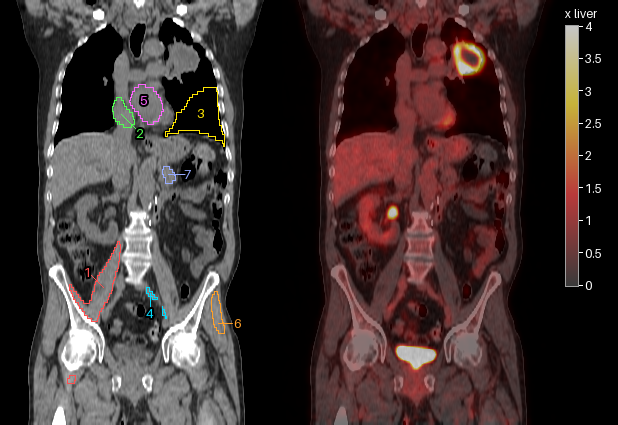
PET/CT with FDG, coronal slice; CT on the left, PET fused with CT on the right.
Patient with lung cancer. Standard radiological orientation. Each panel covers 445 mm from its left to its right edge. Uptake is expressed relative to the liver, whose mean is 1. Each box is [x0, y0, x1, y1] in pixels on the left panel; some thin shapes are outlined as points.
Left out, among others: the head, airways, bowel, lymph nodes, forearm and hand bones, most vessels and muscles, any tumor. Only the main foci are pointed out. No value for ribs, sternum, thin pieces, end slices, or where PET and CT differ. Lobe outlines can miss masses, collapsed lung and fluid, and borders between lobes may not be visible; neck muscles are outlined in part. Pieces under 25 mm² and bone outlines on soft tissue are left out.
The plane lies in the middle of the trunk.
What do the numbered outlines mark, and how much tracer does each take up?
1: right iliopsoas, mean uptake 0.4 times the liver's
2: right atrium, mean uptake 0.8 times the liver's
3: left lower lobe, mean uptake 0.2 times the liver's
4: left iliac artery
5: left atrium, mean uptake 0.8 times the liver's
6: left gluteus medius, mean uptake 0.3 times the liver's
7: pancreas, mean uptake 0.6 times the liver's
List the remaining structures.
Urinary bladder: [113, 344, 152, 361]; peak above 4 times the liver's mean, the top of the scale
Right kidney: [77, 194, 117, 243]; mean uptake 1.2 times the liver's
Liver: [52, 131, 119, 208] and [124, 147, 134, 165]; here 1.0 times the whole liver's mean
Right lower lobe: [55, 91, 112, 143]; mean uptake 0.2 times the liver's
Right middle lobe: [62, 69, 112, 102]; mean uptake 0.3 times the liver's
Left upper lobe: outline 195,44 199,44 204,50 205,58 208,59 211,66 216,86 203,86 202,90 197,90 196,93 192,93 188,97 180,111 175,111 172,103 167,99 166,87 163,81 172,81 173,78 177,78 179,83 182,84 181,75 195,75 196,72 200,71 204,56 200,47 195,46 and [159, 19, 193, 58]; mean uptake 0.4 times the liver's
Right upper lobe: [68, 25, 121, 74]; mean uptake 0.2 times the liver's
Stomach: [150, 134, 191, 161]; mean uptake 0.9 times the liver's
Myocardium: [155, 106, 174, 130]
Left ventricle: [159, 112, 163, 121]
Aorta: [138, 159, 155, 208] and [143, 41, 164, 55]; mean uptake 0.8 times the liver's
Right iliac artery: [107, 287, 120, 308]
Left iliac vein: [136, 281, 146, 290]
Left external iliac vein: [162, 319, 167, 327]
Right iliac vein: [115, 272, 123, 290] and [102, 309, 108, 321]
Inferior vena cava: [113, 125, 131, 190]; mean uptake 0.8 times the liver's
Pulmonary artery: [128, 62, 163, 80]; mean uptake 0.7 times the liver's
Right gluteus medius: [42, 291, 58, 343]; mean uptake 0.3 times the liver's
Left gluteus minimus: [202, 300, 216, 343]; mean uptake 0.2 times the liver's
Right gluteus minimus: outline 57,287 63,294 68,318 65,330 60,334 57,343 53,346 59,319 61,318; mean uptake 0.3 times the liver's
Left iliopsoas: outline 156,247 172,275 179,309 182,309 189,300 193,299 199,290 201,281 204,281 199,299 194,303 193,308 190,309 188,315 179,324 173,324 172,327 166,315 155,274 and [192, 366, 205, 386]; mean uptake 0.3 times the liver's
Left ilium and acetabulum: outline 209,272 216,272 218,283 205,297 199,316 196,336 194,340 181,340 174,349 169,350 167,361 165,361 162,355 163,337 170,328 174,328 175,325 180,325 181,322 184,322 189,312 195,308 203,293 203,287; mean uptake 0.4 times the liver's
Left pubic bone: [142, 375, 152, 390]
Right ilium and acetabulum: outline 57,262 59,266 62,266 72,299 80,311 83,312 83,315 97,325 104,337 101,361 99,361 98,349 94,349 85,340 75,340 75,337 69,333 72,325 66,297 59,284 49,274 50,269 56,266; mean uptake 0.5 times the liver's
Right inferior pubic (ischiopubic) ramus: [112, 375, 120, 393]
Left clavicle: [177, 6, 186, 15]
Right clavicle: [94, 9, 103, 21]
Left femur: [172, 341, 199, 365]; mean uptake 0.2 times the liver's
Right femur: [61, 337, 96, 371] and [53, 406, 65, 424]; mean uptake 0.3 times the liver's
Vertebrae (parts of four levels): [133, 0, 144, 5] and [128, 212, 148, 233] and [124, 237, 150, 258] and [126, 259, 149, 283]; mean uptake 0.7 times the liver's
Right ribs: [97, 25, 104, 30] and [78, 37, 86, 46] and [65, 53, 71, 61] and [59, 72, 64, 80] and [56, 87, 61, 96] and [56, 103, 60, 115] and [52, 122, 58, 133] and [48, 144, 52, 155] and [48, 166, 51, 177] and [48, 194, 50, 199]
Left ribs: [173, 19, 182, 27] and [192, 31, 199, 40] and [206, 50, 212, 58] and [214, 69, 218, 77] and [217, 87, 222, 96] and [219, 103, 224, 111] and [222, 122, 227, 136] and [226, 147, 230, 158] and [228, 172, 232, 180] and [225, 194, 229, 202]
On PET there is increased uptake at [105, 206, 115, 218], in or next to the right kidney (peak above 4 times the liver's mean, the top of the scale).
Increased uptake in the chest, left of the midline, next to the left upper lobe covers [170, 41, 204, 77] (peak above 4 times the liver's mean, the top of the scale).